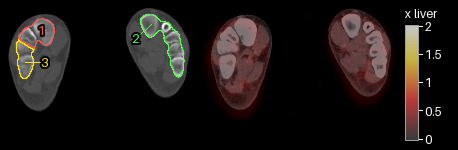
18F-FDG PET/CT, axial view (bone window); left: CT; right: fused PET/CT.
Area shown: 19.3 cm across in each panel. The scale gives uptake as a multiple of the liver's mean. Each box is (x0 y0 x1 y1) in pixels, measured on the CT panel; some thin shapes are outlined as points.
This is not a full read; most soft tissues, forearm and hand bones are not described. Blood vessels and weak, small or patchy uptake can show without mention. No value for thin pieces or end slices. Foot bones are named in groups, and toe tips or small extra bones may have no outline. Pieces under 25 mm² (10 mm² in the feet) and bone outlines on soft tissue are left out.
The slice passes through the ankles or feet.
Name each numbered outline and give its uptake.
1: right metatarsal bones, mean uptake 0.1 times the liver's
2: left metatarsal bones, mean uptake 0.1 times the liver's
3: right tarsal bones